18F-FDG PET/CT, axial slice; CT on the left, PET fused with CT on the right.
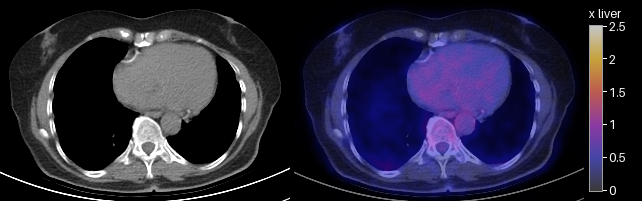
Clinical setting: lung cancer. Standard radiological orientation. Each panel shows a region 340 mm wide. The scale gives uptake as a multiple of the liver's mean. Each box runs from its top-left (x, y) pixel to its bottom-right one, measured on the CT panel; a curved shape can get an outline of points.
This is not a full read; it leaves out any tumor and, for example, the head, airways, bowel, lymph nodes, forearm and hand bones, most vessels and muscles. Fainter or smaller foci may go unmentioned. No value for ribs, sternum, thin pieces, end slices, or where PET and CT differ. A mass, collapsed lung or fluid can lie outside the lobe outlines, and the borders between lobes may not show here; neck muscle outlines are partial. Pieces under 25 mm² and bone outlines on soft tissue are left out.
Chest.
Left lower lobe (167, 94) to (240, 162): mean uptake 0.3 times the liver's. Right lower lobe, (54, 97) to (138, 169), mean uptake 0.4 times the liver's. The right middle lobe is at (53, 38) to (126, 110), mean uptake 0.2 times the liver's. Left upper lobe at (215, 58) to (240, 96). Myocardium at outline (193, 48) (204, 49) (210, 54) (216, 80) (208, 101) (199, 110) (186, 113) (178, 107) (192, 106) (207, 90) (209, 67) (205, 58) (194, 54) (176, 74) (159, 82) (157, 79). Left atrium (137, 89) to (177, 107): mean uptake 0.7 times the liver's. The right atrium is at (112, 59) to (152, 103), mean uptake 0.7 times the liver's. Left ventricle (158, 55) to (208, 106): mean uptake 0.7 times the liver's. Right ventricle (133, 43) to (192, 80): mean uptake 0.7 times the liver's. Aorta (160, 113) to (180, 134): mean uptake 0.7 times the liver's. Left deep back muscles (153, 160) to (188, 178): mean uptake 0.3 times the liver's. Right deep back muscles, (113, 160) to (145, 179), mean uptake 0.3 times the liver's. Right scapula: (41, 130) to (46, 136). Sternum at (137, 35) to (151, 46). Vertebrae (parts of two levels) at (133, 117) to (171, 162) and (140, 156) to (154, 176). Right ribs at (49, 75) to (54, 90) and (47, 101) to (51, 115) and (50, 121) to (54, 134) and (122, 142) to (133, 160) and (57, 144) to (67, 162) and (85, 171) to (105, 176). Left ribs: (230, 63) to (238, 73) and (240, 81) to (245, 92) and (241, 99) to (245, 111) and (236, 122) to (241, 137) and (163, 140) to (184, 162) and (201, 154) to (226, 169).